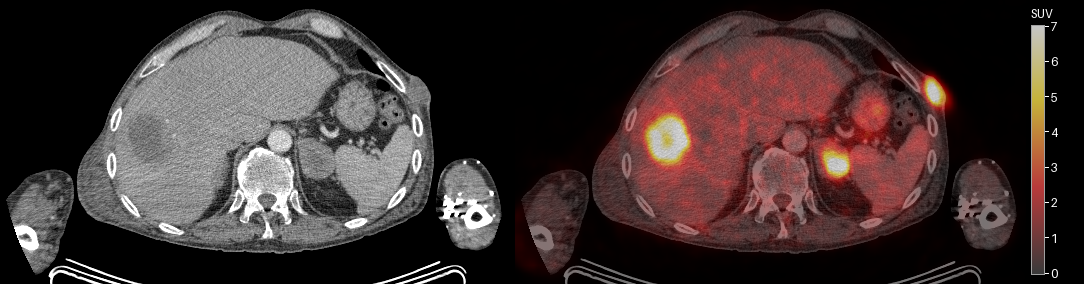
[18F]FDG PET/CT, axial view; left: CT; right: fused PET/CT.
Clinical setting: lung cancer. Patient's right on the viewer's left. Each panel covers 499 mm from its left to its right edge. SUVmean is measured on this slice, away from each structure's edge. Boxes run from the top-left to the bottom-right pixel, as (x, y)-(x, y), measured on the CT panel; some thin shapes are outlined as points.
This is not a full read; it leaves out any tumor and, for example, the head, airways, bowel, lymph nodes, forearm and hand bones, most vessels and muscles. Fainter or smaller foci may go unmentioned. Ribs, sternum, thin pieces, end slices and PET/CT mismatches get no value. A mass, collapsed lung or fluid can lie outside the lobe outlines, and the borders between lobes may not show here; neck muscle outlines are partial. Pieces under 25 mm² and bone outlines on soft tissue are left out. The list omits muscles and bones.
Abdominal level.
Structures:
- Right adrenal gland: (223, 161)-(227, 167)
- Liver: (115, 36)-(337, 223); SUVmean about 1.4
- Left upper lobe: (358, 51)-(377, 70)
- Spleen: (335, 125)-(413, 213); SUVmean about 1.5
- Stomach: (337, 82)-(374, 130); SUVmean about 2.0
- Aorta: (268, 130)-(291, 152); SUVmean about 1.2
- Inferior vena cava: (223, 131)-(242, 149); SUVmean about 1.2
- Portal and splenic vein: (372, 148)-(379, 153)
Focal uptake in the lower chest or upper abdomen, left of the midline, at (410, 79)-(428, 105): peak over SUV 7, where the scale ends.
Further areas of uptake in the abdomen or pelvis: (130, 115)-(174, 163) and (308, 151)-(334, 176); brightest of these: peak over SUV 7, where the scale ends.